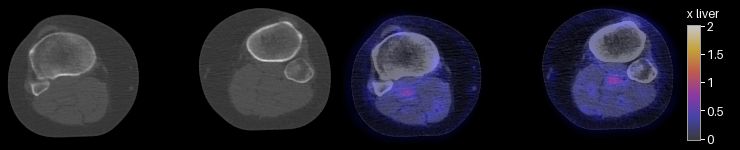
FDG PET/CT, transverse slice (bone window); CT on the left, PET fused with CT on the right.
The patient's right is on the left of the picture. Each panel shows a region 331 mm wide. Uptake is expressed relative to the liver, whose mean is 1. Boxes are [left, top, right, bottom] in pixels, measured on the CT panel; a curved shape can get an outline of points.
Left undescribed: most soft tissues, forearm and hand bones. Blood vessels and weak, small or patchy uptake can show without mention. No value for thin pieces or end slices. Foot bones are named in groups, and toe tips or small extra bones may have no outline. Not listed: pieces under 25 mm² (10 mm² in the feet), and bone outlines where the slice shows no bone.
Knee region.
[{"structure": "left fibula", "location": "[284, 59, 312, 83]", "uptake": "mean uptake 0.1 times the liver's"}, {"structure": "right fibula", "location": "[29, 78, 50, 95]"}, {"structure": "left tibia", "location": "[245, 20, 302, 62]", "uptake": "mean uptake 0.1 times the liver's"}, {"structure": "right tibia", "location": "[29, 32, 95, 82]", "uptake": "mean uptake 0.1 times the liver's"}]